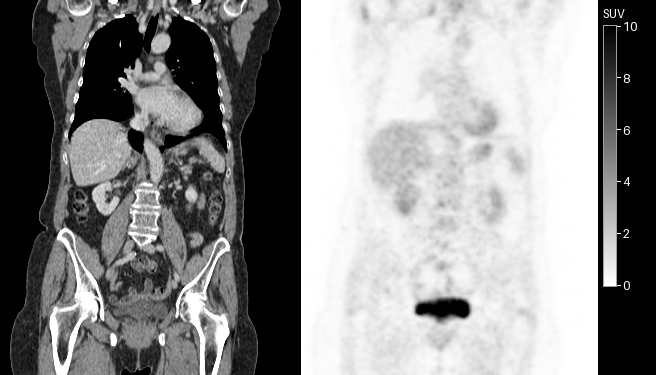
PET/CT with FDG, coronal slice; left: CT; right: PET, darker meaning more uptake.
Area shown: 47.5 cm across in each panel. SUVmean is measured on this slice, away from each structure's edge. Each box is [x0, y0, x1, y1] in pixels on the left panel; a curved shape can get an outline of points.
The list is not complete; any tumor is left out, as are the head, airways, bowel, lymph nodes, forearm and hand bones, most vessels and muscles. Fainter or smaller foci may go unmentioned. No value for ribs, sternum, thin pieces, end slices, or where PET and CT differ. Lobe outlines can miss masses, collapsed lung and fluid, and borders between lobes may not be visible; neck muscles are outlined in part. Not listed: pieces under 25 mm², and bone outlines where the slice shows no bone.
The plane lies in the middle of the trunk.
[{"structure": "left adrenal", "location": "[168, 157, 176, 164]"}, {"structure": "right adrenal", "location": "[122, 157, 134, 170]"}, {"structure": "bladder", "location": "[131, 296, 166, 318] and [113, 309, 122, 314]", "uptake": "peak above the display maximum of SUV 10"}, {"structure": "left kidney", "location": "[185, 184, 197, 209]"}, {"structure": "right kidney", "location": "[91, 182, 118, 215]", "uptake": "mean SUV 3.1, above the liver"}, {"structure": "liver", "location": "[68, 118, 130, 185]", "uptake": "mean SUV 2.3"}, {"structure": "lower lobe of the left lung", "location": "outline 206,112 220,114 220,126 223,131 225,151 220,139 212,132 207,130 193,132 193,129 201,125 and [161, 135, 176, 151]", "uptake": "mean SUV 0.4, well below the liver"}, {"structure": "lower lobe of the right lung", "location": "[68, 92, 131, 134] and [129, 129, 142, 151]", "uptake": "mean SUV 0.3, well below the liver"}, {"structure": "middle lobe of the right lung", "location": "[84, 82, 130, 102]", "uptake": "mean SUV 0.5, well below the liver"}, {"structure": "upper lobe of the left lung", "location": "[165, 17, 220, 113]", "uptake": "mean SUV 0.4, well below the liver"}, {"structure": "upper lobe of the right lung", "location": "[79, 15, 140, 91]", "uptake": "mean SUV 0.4, well below the liver"}, {"structure": "pancreas", "location": "[183, 167, 191, 177]"}, {"structure": "spleen", "location": "outline 199,137 203,137 209,142 215,151 223,157 224,170 221,173 212,168 205,156 200,155 196,145 191,145 190,143 180,145 183,142 189,142", "uptake": "mean SUV 1.9, below the liver"}, {"structure": "stomach with its contents", "location": "[172, 146, 186, 155]"}, {"structure": "left lobe of the thyroid", "location": "[162, 0, 165, 8]"}, {"structure": "right lobe of the thyroid", "location": "[147, 2, 150, 8]"}, {"structure": "heart muscle", "location": "outline 178,94 189,96 201,111 201,119 198,125 186,132 173,132 162,123 162,120 165,120 171,126 180,127 190,124 194,119 195,112 190,105 180,98 175,98", "uptake": "mean SUV 2.2, similar to the liver"}, {"structure": "left atrium", "location": "[136, 84, 174, 117]", "uptake": "mean SUV 1.6, below the liver"}, {"structure": "right atrium", "location": "[137, 111, 146, 121]"}, {"structure": "left ventricle", "location": "[164, 99, 194, 126]", "uptake": "mean SUV 2.3, similar to the liver"}, {"structure": "aorta", "location": "[143, 139, 162, 181] and [151, 34, 170, 53]", "uptake": "mean SUV 1.8, below the liver"}, {"structure": "left iliac artery", "location": "[173, 270, 178, 280] and [156, 244, 163, 250]"}, {"structure": "right iliac artery", "location": "[115, 251, 135, 263]"}, {"structure": "left iliac vein", "location": "[143, 244, 154, 252]"}, {"structure": "left external iliac vein", "location": "[170, 279, 176, 288]"}, {"structure": "right common iliac vein", "location": "[123, 240, 132, 252]", "uptake": "mean SUV 1.0, below the liver"}, {"structure": "right iliac vein", "location": "[106, 264, 113, 278]"}, {"structure": "IVC", "location": "[131, 114, 147, 130]"}, {"structure": "portal or splenic vein", "location": "[179, 161, 192, 170]"}, {"structure": "pulmonary artery", "location": "[138, 62, 165, 81]", "uptake": "mean SUV 1.5, below the liver"}, {"structure": "left gluteus medius", "location": "[220, 251, 234, 306]", "uptake": "mean SUV 1.0"}, {"structure": "right gluteus medius", "location": "[41, 240, 64, 308]", "uptake": "mean SUV 1.0"}, {"structure": "left gluteus minimus", "location": "[208, 262, 219, 308]", "uptake": "mean SUV 0.8"}, {"structure": "right gluteus minimus", "location": "[57, 253, 76, 303]", "uptake": "mean SUV 0.9"}, {"structure": "left iliopsoas muscle", "location": "[161, 210, 213, 282]", "uptake": "mean SUV 1.0"}, {"structure": "right psoas muscle", "location": "[102, 195, 130, 261]", "uptake": "mean SUV 0.9"}, {"structure": "right iliopsoas muscle", "location": "[76, 236, 103, 276]", "uptake": "mean SUV 1.0"}, {"structure": "left iliac bone and acetabulum", "location": "outline 220,236 225,238 228,250 224,250 215,259 205,287 205,299 201,301 190,299 184,305 178,307 179,312 175,316 176,302 180,292 206,265 212,254 214,244", "uptake": "mean SUV 0.9"}, {"structure": "left ischiopubic ramus", "location": "[157, 332, 164, 346]"}, {"structure": "right iliac bone and acetabulum", "location": "outline 63,227 72,232 76,252 97,283 97,290 102,304 103,320 99,318 96,307 88,299 77,299 75,295 77,290 75,264 65,244 60,239 57,239 58,232", "uptake": "mean SUV 1.0"}, {"structure": "right ischiopubic ramus", "location": "[110, 334, 115, 346]"}, {"structure": "left clavicle", "location": "[191, 0, 199, 3]"}, {"structure": "right clavicle", "location": "[109, 0, 116, 3]"}, {"structure": "left femur", "location": "[180, 298, 228, 374]", "uptake": "mean SUV 0.7"}, {"structure": "right femur", "location": "[49, 296, 97, 374]", "uptake": "mean SUV 0.7"}, {"structure": "left humerus", "location": "[223, 0, 245, 16]", "uptake": "mean SUV 0.7"}, {"structure": "right humerus", "location": "[66, 0, 90, 16]", "uptake": "mean SUV 0.6"}, {"structure": "vertebrae (parts of four levels)", "location": "[141, 182, 152, 185] and [132, 189, 159, 207] and [131, 210, 158, 230] and [129, 232, 155, 246]", "uptake": "mean SUV 1.9"}, {"structure": "right ribs", "location": "[114, 15, 123, 18] and [97, 22, 104, 29] and [89, 32, 94, 36] and [84, 43, 88, 48] and [81, 58, 84, 66] and [77, 77, 83, 85] and [74, 94, 78, 102] and [70, 114, 73, 123] and [65, 131, 67, 138] and [63, 154, 66, 162]"}, {"structure": "left ribs", "location": "[184, 17, 193, 21] and [201, 26, 206, 31] and [210, 37, 214, 44] and [214, 52, 217, 61] and [216, 71, 219, 80] and [218, 88, 221, 95] and [220, 103, 223, 111] and [222, 124, 226, 130] and [226, 141, 229, 147] and [226, 169, 230, 175]"}]
On PET there is increased uptake at [113, 296, 169, 321], in or next to the bladder (peak above the display maximum of SUV 10). Increased uptake in or close to the right kidney lies at [100, 202, 105, 211]; SUV up to 4.3 here.
A focus of increased uptake lies at the level of the lower neck or upper chest, 14 cm right of the midline, at [63, 15, 65, 18]; SUV up to 3.4 here.